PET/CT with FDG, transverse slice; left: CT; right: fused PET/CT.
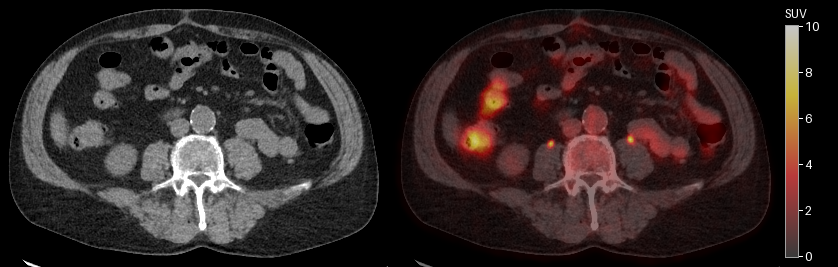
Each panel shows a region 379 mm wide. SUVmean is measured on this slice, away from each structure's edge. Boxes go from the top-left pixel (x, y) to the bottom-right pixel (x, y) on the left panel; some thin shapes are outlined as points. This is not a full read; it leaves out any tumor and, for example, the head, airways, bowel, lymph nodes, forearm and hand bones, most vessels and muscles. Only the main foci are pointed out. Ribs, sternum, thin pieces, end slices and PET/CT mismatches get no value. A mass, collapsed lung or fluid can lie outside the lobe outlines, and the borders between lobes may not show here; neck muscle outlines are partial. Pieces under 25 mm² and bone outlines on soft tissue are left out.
The slice passes through the abdomen.
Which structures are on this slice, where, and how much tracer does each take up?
| Structure | Location | Uptake |
|---|---|---|
| right kidney | (104, 144) to (136, 176) | - |
| liver | (49, 109) to (68, 148) | - |
| aorta | (191, 106) to (214, 132) | SUVmean about 2.2 |
| inferior vena cava | (171, 118) to (188, 135) | SUVmean about 1.9 |
| left deep back muscles | (207, 193) to (261, 240) | SUVmean about 0.7 |
| right deep back muscles | (136, 196) to (196, 240) | SUVmean about 0.6 |
| left psoas | (226, 139) to (258, 178) | SUVmean about 0.6 away from the focus |
| right psoas | (141, 142) to (168, 180) | SUVmean about 0.6 away from the focus |
| left ilium | (292, 182) to (309, 190) | - |
| vertebra | outline (189, 136) (212, 138) (216, 142) (222, 155) (224, 176) (240, 189) (226, 186) (213, 191) (208, 185) (202, 188) (203, 229) (199, 227) (200, 214) (193, 185) (187, 185) (182, 195) (171, 186) (153, 189) (173, 176) (172, 153) (177, 144) | SUVmean about 1.9 |
There is a focus of increased uptake at the edge of the left psoas (peak SUV 8.4 in this picture), at (235, 136) to (241, 142). Focal uptake in the right psoas, at (156, 141) to (161, 146): peak SUV 7.2 in this picture.
There is increased uptake outside the named organs at (90, 83) to (111, 113) (peak SUV 6.7 in this picture). Uptake is also increased at (72, 130) to (97, 152) (peak SUV 8.0 in this picture).